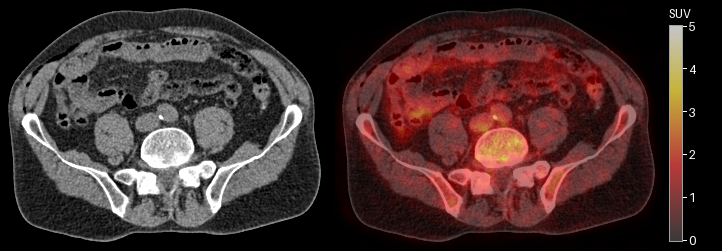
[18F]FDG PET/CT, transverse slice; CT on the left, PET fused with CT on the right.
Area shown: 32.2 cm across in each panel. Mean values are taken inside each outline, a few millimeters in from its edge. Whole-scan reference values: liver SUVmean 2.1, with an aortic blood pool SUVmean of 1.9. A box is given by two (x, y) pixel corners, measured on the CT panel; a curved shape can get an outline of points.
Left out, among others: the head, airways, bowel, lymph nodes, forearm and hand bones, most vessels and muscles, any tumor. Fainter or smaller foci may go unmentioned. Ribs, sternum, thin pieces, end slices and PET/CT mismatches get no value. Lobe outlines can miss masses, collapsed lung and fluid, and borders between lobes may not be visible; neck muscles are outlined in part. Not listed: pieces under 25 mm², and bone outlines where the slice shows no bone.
The slice passes through the pelvis.
Left common iliac artery: (167, 108)-(178, 121). The right common iliac artery is at (157, 107)-(166, 118). Inferior vena cava at (139, 113)-(156, 129). The left deep back muscles are at (179, 193)-(207, 224), SUVmean 0.8. Right deep back muscles (128, 196)-(166, 224): SUVmean 0.7. Left gluteus medius outline (293, 133) (292, 155) (277, 177) (240, 197) (225, 198) (225, 190) (234, 174) (263, 159) (282, 139): SUVmean 0.8. Right gluteus medius, outline (28, 139) (49, 151) (60, 164) (92, 179) (106, 196) (106, 203) (101, 206) (60, 189) (37, 160), SUVmean 0.8. Left psoas (194, 108)-(230, 149): SUVmean 0.9. The left iliacus is at (227, 144)-(257, 161). Right psoas, (96, 114)-(132, 157), SUVmean 0.9. Right iliacus: (64, 150)-(100, 166). The left ilium is at outline (291, 104) (300, 108) (300, 121) (263, 157) (230, 174) (220, 207) (213, 214) (207, 188) (217, 170) (260, 153) (276, 137) (284, 123) (285, 110), SUVmean 1.7. Right ilium, outline (27, 113) (36, 114) (47, 140) (60, 153) (77, 164) (104, 171) (109, 176) (127, 198) (123, 217) (113, 212) (107, 193) (90, 173) (60, 160) (49, 147) (27, 132) (22, 124), SUVmean 1.7. Sacrum, (114, 168)-(153, 186) and (180, 160)-(215, 178) and (150, 165)-(160, 167), SUVmean 1.6. Vertebra (141, 128)-(193, 166) and (184, 179)-(192, 186) and (144, 185)-(158, 194): SUVmean 2.5.